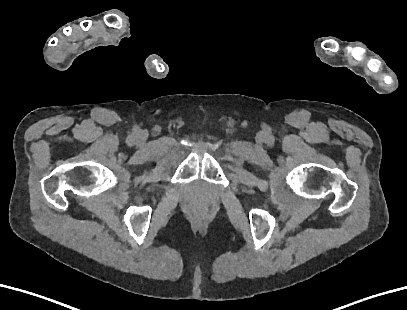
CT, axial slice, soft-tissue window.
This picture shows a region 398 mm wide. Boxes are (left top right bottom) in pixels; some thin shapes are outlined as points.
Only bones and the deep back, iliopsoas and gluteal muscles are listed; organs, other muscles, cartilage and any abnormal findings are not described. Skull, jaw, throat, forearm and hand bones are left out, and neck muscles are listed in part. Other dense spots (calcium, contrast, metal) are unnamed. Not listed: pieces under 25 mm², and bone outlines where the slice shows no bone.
Pelvic level.
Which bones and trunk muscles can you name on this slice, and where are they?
On this slice:
- Left ischium: (249 208 275 250)
- Left pubic bone: (201 145 228 187)
- Right ischium: (123 205 151 244)
- Right pubic bone: (170 150 199 184)
- Left femur: (289 162 358 212)
- Right femur: (40 161 113 209)
- Left gluteus maximus: outline 359,208 365,211 361,230 288,269 264,276 235,276 227,281 219,281 215,276 215,263 226,254 273,250 300,234 335,227
- Right gluteus maximus: outline 35,206 42,206 58,216 91,223 125,247 171,251 178,256 179,272 171,278 155,278 98,261 38,229 32,218
- Left iliopsoas: (283 136 313 156)
- Right iliopsoas: (89 134 117 156)